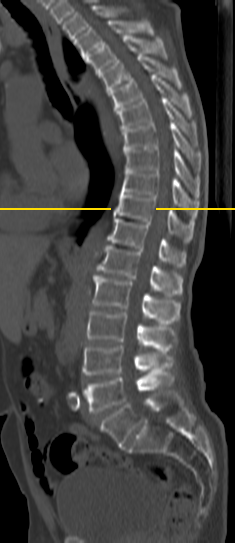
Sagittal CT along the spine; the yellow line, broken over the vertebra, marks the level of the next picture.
The line runs through the body of T11.
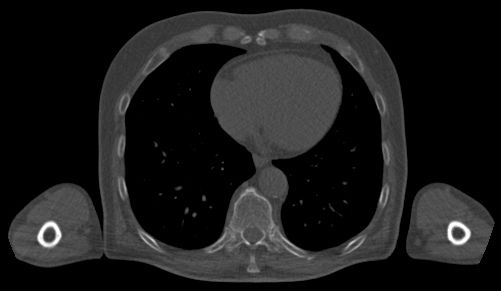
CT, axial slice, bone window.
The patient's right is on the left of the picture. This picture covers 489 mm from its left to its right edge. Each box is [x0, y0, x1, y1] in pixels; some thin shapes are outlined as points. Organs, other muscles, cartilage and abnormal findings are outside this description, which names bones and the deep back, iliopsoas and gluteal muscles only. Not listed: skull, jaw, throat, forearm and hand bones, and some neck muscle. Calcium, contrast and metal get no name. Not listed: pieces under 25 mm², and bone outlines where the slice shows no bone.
Structures:
Part of T10: [247, 254, 258, 271]
T11 vertebra: [227, 188, 281, 251]
Left 6th rib: [350, 56, 363, 73]
Left 7th rib: [374, 94, 384, 116]
Left 8th rib: [382, 143, 389, 165]
Left 9th rib: [379, 185, 387, 208]
Left 10th rib: [341, 235, 364, 254]
Left 11th rib: outline 276,227 286,240 301,249 308,257 312,257 308,259 306,256 297,256 282,246 273,236
Right 6th rib: [142, 59, 159, 74]
Right 7th rib: [119, 94, 129, 114]
Right 8th rib: [117, 135, 124, 156]
Right 9th rib: [119, 177, 127, 199]
Right 10th rib: [139, 231, 164, 253]
Right 11th rib: [205, 228, 231, 252]
Left humerus: [447, 219, 470, 245]
Right humerus: [37, 219, 61, 248]
Left deep back muscles: [259, 254, 306, 270]
Right deep back muscles: [199, 252, 247, 268]